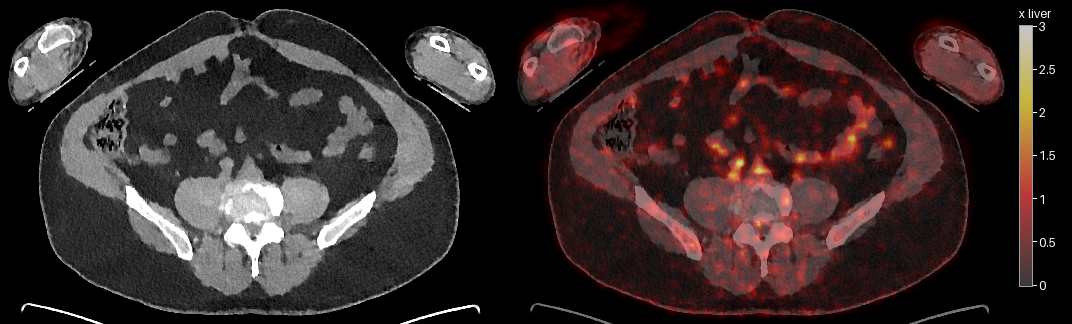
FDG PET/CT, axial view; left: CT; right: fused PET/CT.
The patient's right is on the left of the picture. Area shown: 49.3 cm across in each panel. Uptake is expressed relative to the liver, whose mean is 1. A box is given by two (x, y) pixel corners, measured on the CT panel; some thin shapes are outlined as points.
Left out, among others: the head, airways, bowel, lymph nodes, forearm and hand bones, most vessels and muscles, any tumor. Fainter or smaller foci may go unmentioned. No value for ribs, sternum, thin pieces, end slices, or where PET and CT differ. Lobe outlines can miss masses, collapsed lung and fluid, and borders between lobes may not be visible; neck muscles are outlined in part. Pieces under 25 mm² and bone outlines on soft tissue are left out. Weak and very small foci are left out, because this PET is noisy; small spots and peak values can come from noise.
Lower abdomen, at the iliac crests.
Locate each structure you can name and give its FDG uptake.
Left common iliac artery at (246, 158)-(253, 164). Right common iliac artery at (220, 158)-(233, 169). The left common iliac vein is at (240, 164)-(261, 177). Right common iliac vein: (217, 170)-(230, 183). Left deep back muscles, (262, 238)-(319, 291), mean uptake 0.4 times the liver's. Right deep back muscles, (196, 241)-(247, 289), mean uptake 0.4 times the liver's. The right gluteus medius is at (127, 212)-(172, 255), mean uptake 0.2 times the liver's. The left psoas is at (282, 179)-(326, 218), mean uptake 0.3 times the liver's. The right psoas is at (176, 179)-(219, 226), mean uptake 0.4 times the liver's. The right iliacus is at (151, 204)-(176, 223). Left ilium, outline (372, 191) (377, 193) (370, 210) (347, 226) (333, 245) (318, 248) (320, 230), mean uptake 0.6 times the liver's. Right ilium, outline (126, 184) (135, 189) (149, 209) (187, 235) (193, 252) (190, 262) (179, 257) (174, 244) (158, 225) (125, 202), mean uptake 0.7 times the liver's. Vertebrae (parts of two levels), (272, 194)-(282, 213) and (263, 223)-(283, 239) and (225, 224)-(242, 242) and outline (240, 230) (244, 230) (245, 236) (254, 244) (263, 230) (273, 232) (280, 240) (260, 247) (257, 274) (254, 276) (251, 255) (240, 243) (232, 242), mean uptake 0.7 times the liver's.